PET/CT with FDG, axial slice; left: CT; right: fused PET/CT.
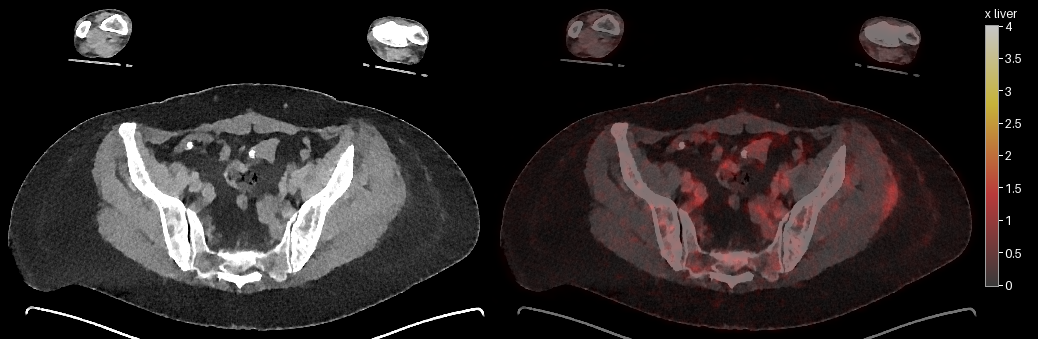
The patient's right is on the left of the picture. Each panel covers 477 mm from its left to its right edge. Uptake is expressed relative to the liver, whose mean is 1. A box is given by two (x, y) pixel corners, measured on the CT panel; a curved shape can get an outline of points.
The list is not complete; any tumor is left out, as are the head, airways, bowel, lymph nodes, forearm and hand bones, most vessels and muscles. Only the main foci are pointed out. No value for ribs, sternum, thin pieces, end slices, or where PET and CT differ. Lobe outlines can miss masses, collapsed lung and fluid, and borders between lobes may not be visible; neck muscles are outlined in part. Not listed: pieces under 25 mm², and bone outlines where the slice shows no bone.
Pelvic level.
| Structure | Location | Uptake |
|---|---|---|
| left iliac artery | (291, 166)-(294, 173) | - |
| right iliac artery | (191, 171)-(197, 179) | - |
| left iliac vein | (283, 178)-(297, 193) | - |
| right iliac vein | (189, 180)-(202, 191) | - |
| left deep back muscles | (258, 281)-(267, 287) | - |
| right deep back muscles | (206, 277)-(231, 288) | - |
| left gluteus maximus | outline (388, 212) (384, 231) (370, 247) (314, 279) (298, 279) (301, 272) (335, 240) | mean uptake 0.2 times the liver's |
| right gluteus maximus | outline (101, 206) (116, 212) (149, 245) (179, 266) (191, 278) (190, 282) (166, 276) (118, 247) (98, 223) | mean uptake 0.2 times the liver's |
| left gluteus medius | outline (372, 140) (384, 144) (399, 180) (399, 200) (387, 213) (372, 214) (326, 236) (329, 223) (340, 208) (371, 183) | mean uptake 0.3 times the liver's |
| right gluteus medius | outline (103, 148) (110, 154) (114, 176) (120, 185) (159, 223) (162, 231) (159, 244) (101, 196) (94, 164) (98, 151) | mean uptake 0.2 times the liver's |
| left gluteus minimus | (335, 143)-(371, 207) | mean uptake 0.4 times the liver's |
| right gluteus minimus | outline (115, 138) (119, 138) (122, 144) (131, 179) (140, 193) (153, 203) (153, 208) (138, 199) (118, 176) (112, 153) | mean uptake 0.1 times the liver's |
| left iliopsoas | (292, 132)-(350, 196) | mean uptake 0.2 times the liver's |
| right iliopsoas | (140, 148)-(188, 194) | mean uptake 0.1 times the liver's |
| left ilium | outline (348, 147) (352, 147) (352, 178) (340, 198) (327, 210) (311, 255) (295, 271) (292, 264) (293, 223) (302, 205) (327, 184) | mean uptake 0.3 times the liver's |
| right ilium | outline (124, 122) (134, 122) (132, 138) (149, 178) (159, 190) (180, 200) (185, 208) (188, 268) (179, 267) (170, 256) (158, 206) (136, 187) (130, 176) (126, 143) (120, 133) | mean uptake 0.4 times the liver's |
| sacrum | outline (189, 213) (198, 220) (206, 247) (221, 256) (241, 253) (266, 256) (282, 244) (289, 225) (291, 271) (287, 272) (284, 281) (278, 281) (272, 279) (268, 268) (252, 265) (249, 271) (260, 274) (261, 278) (240, 287) (219, 279) (215, 271) (206, 278) (199, 278) (195, 269) (190, 268) (193, 248) | mean uptake 0.5 times the liver's |